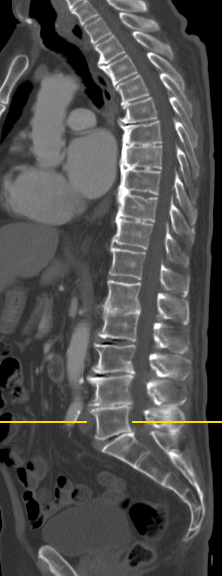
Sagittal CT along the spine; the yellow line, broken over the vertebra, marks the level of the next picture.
Level: L5.
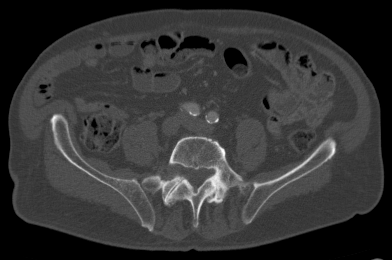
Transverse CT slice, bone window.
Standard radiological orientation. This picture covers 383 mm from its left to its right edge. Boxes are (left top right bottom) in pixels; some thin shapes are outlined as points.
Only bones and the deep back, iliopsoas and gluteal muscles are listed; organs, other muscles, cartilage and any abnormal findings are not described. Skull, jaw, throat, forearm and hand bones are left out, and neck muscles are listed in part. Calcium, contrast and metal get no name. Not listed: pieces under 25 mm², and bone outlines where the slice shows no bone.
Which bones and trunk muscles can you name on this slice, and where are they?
L5 vertebra: (166 136 242 226). The left ilium is at outline 329,136 335,141 332,157 274,192 250,223 245,223 243,207 254,189 254,182 270,181 284,175 301,164. The right ilium is at outline 54,113 64,116 71,143 88,164 114,178 136,179 155,213 151,231 142,226 136,210 118,191 66,160 52,137 51,118. The sacrum is at (142 175 171 192) and (240 182 248 189). Left deep back muscles at (203 204 238 237). Right deep back muscles: (157 204 190 237). Left gluteus medius: outline 323,165 330,167 330,178 324,186 265,209 266,202 274,195. The right gluteus medius is at outline 46,150 56,153 72,169 92,181 118,193 131,207 133,215 126,217 115,209 54,186 46,177. Left psoas: (236 119 265 168). The left iliacus is at (262 172 275 178). The right psoas is at (123 122 158 163). Right iliacus at (91 159 130 175).